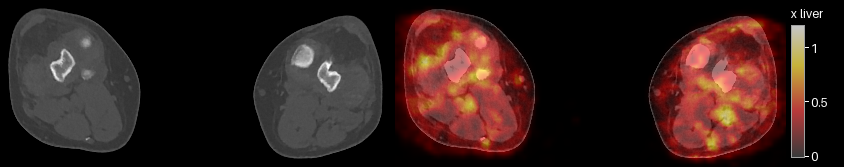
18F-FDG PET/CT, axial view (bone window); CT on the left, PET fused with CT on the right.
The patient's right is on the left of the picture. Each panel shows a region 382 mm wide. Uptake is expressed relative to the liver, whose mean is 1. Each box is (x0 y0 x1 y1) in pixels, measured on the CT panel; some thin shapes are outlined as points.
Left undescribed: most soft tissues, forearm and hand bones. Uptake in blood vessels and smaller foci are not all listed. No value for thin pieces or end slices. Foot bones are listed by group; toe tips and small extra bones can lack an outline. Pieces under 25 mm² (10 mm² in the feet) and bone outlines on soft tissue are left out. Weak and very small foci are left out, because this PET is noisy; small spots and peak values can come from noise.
Knee region.
Outlined structures:
- Left femur: (290 42 318 70)
- Right femur: (73 31 95 52)
- Left tibia: (316 53 344 93) and (347 88 363 101); mean uptake 0.3 times the liver's
- Right tibia: (46 44 95 84); mean uptake 0.3 times the liver's